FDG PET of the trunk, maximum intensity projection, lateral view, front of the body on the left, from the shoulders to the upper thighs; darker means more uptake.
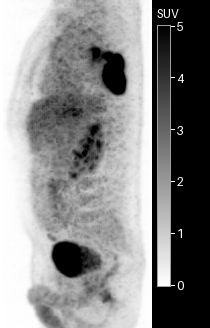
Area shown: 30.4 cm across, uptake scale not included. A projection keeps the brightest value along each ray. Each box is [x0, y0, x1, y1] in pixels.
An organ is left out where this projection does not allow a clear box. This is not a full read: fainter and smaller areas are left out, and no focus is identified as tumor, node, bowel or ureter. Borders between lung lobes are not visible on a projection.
Visible uptake, head to foot:
- Heart: [33, 56, 93, 102]; SUV up to 3.6 here
- Liver: [23, 88, 109, 180]; around SUV 2.9 as projected
- Bladder: [51, 240, 100, 279]; peak above the display maximum of SUV 5
- Kidney region: [66, 113, 106, 183]; peak above the display maximum of SUV 5
Increased uptake at the level of the chest covers [88, 44, 126, 96] (peak above the display maximum of SUV 5).